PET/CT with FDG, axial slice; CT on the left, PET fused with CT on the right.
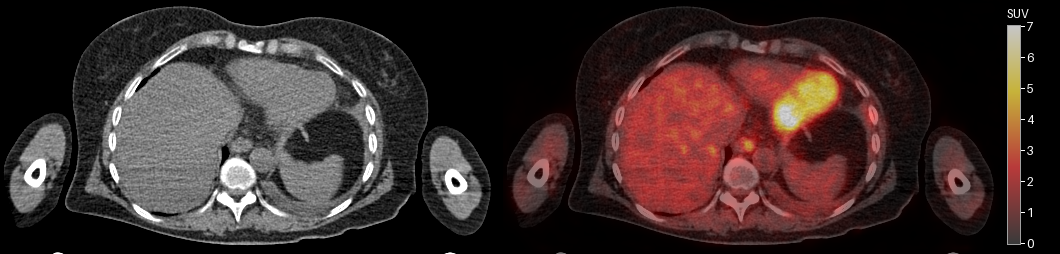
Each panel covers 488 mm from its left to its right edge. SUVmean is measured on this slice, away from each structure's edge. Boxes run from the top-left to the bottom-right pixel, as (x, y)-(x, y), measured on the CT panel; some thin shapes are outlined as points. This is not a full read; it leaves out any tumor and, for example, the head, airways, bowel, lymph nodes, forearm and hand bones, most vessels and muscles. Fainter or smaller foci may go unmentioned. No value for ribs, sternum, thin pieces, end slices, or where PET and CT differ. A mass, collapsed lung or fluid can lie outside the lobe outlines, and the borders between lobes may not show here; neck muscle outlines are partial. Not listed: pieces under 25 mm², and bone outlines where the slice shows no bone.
The slice passes through the abdomen.
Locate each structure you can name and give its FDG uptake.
On this slice:
Liver: (117, 62)-(236, 212); SUVmean 2.2
Right lower lobe: (223, 147)-(227, 160)
Spleen: (280, 155)-(340, 203); SUVmean 1.7, below the liver
Myocardium: (264, 70)-(336, 129); SUVmean 4.7, well above the liver
Left ventricle: (288, 78)-(328, 112); SUVmean 5.1, well above the liver
Right ventricle: (229, 59)-(305, 104); SUVmean 1.8, below the liver
Aorta: (249, 147)-(274, 172); SUVmean 1.4, below the liver
Inferior vena cava: (218, 110)-(240, 134); SUVmean 1.7, below the liver
Left deep back muscles: (241, 209)-(287, 229); SUVmean 1.1
Right deep back muscles: (191, 207)-(233, 229); SUVmean 1.2
Left humerus: (445, 169)-(466, 194); SUVmean 0.8
Right humerus: (25, 158)-(45, 187); SUVmean 0.7
Sternum: (239, 44)-(262, 52)
Vertebrae (parts of two levels): (221, 158)-(253, 180) and (220, 193)-(230, 198) and (243, 193)-(254, 198) and (218, 196)-(254, 220)
Right ribs: (154, 47)-(183, 68) and (124, 78)-(140, 98) and (112, 107)-(120, 124) and (109, 133)-(114, 151) and (111, 164)-(117, 181) and (202, 200)-(212, 210) and (134, 205)-(160, 220)
Left ribs: (320, 58)-(342, 74) and (354, 82)-(365, 95) and (366, 107)-(374, 123) and (369, 135)-(376, 152) and (363, 164)-(371, 181) and (326, 199)-(350, 217) and (262, 201)-(284, 215)